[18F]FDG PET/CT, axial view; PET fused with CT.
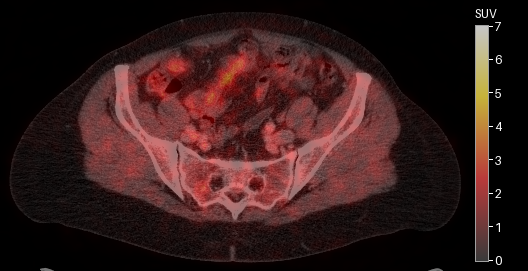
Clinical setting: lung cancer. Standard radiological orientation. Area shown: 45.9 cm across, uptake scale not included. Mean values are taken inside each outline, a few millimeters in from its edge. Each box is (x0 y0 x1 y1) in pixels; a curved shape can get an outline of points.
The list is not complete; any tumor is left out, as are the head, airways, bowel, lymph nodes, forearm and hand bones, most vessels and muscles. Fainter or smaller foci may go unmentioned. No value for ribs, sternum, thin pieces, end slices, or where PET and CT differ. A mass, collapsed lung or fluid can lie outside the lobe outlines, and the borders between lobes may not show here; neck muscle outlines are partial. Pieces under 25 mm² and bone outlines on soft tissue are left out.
The slice passes through the pelvis.
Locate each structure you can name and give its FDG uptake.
The left iliac artery is at (267 122 273 129). The right iliac artery is at (185 125 195 131). The left iliac vein is at (274 129 294 144), SUVmean 1.1. Right iliac vein: (182 132 197 140). The left deep back muscles are at (243 209 265 221). The right deep back muscles are at (201 205 228 221), SUVmean 1.0. Left gluteus maximus, outline 377,165 388,165 393,172 393,180 386,187 323,205 294,219 281,219 281,214 289,206 320,186, SUVmean 1.1. Right gluteus maximus outline 86,155 111,161 145,178 176,197 189,209 191,216 166,210 143,197 95,179 84,167: SUVmean 0.9. Left gluteus medius, outline 381,97 390,101 396,118 396,133 386,150 373,159 315,180 321,166 338,149 374,122, SUVmean 1.1. Right gluteus medius (80 97 154 174): SUVmean 1.2. Left gluteus minimus, outline 371,85 379,94 376,116 365,130 340,147 341,140 363,119 367,88, SUVmean 1.0. Right gluteus minimus: outline 107,78 112,80 114,110 129,136 113,124 107,113 103,94. Left iliopsoas, (286 80 356 139), SUVmean 1.2. The right iliopsoas is at (129 88 188 137), SUVmean 1.2. Left ilium, outline 357,72 365,72 371,77 366,88 362,119 328,151 316,171 289,199 298,149 309,141 325,137 337,127 354,99, SUVmean 1.5. The right ilium is at outline 118,65 128,66 129,105 140,125 153,137 176,145 182,197 161,179 143,143 124,127 118,117 113,70, SUVmean 1.5. Sacrum (178 146 294 217): SUVmean 1.6.